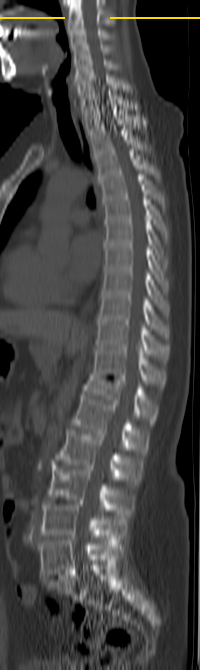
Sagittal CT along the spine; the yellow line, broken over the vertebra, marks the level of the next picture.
Level: C2.
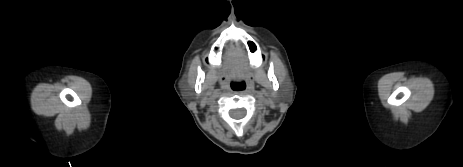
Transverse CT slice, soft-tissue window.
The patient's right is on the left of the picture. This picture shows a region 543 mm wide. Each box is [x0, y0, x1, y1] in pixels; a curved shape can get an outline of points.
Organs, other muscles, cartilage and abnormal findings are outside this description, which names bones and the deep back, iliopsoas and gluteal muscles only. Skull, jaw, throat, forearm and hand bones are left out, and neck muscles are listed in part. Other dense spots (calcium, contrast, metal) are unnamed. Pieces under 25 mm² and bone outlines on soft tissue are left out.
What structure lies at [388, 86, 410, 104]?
Left humerus.
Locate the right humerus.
At [59, 88, 79, 106].
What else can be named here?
C2 vertebra: [218, 96, 254, 135]